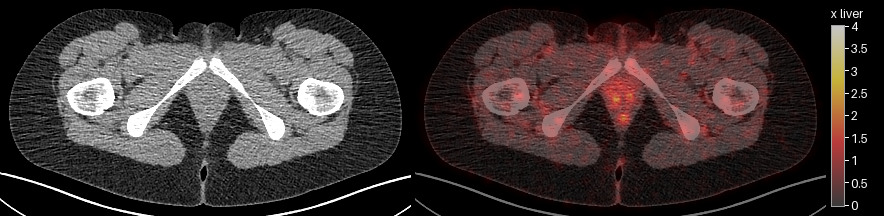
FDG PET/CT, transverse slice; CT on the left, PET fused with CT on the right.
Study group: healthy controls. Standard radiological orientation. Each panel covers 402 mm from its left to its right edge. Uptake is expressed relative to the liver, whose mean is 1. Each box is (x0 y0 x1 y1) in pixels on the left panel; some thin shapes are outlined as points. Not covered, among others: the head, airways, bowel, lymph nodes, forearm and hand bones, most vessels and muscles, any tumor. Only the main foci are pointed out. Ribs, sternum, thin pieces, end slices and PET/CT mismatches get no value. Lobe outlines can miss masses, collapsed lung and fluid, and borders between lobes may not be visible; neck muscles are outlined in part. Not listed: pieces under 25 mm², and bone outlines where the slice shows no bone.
Pelvis.
[{"structure": "left gluteus maximus", "location": "(231 119 345 167)", "uptake": "about 0.3 x liver"}, {"structure": "right gluteus maximus", "location": "(65 114 182 164)", "uptake": "about 0.3 x liver"}, {"structure": "left iliopsoas muscle", "location": "(291 62 308 78)"}, {"structure": "right iliopsoas muscle", "location": "(103 61 119 76)"}, {"structure": "left pubis", "location": "outline 214,54 219,56 224,66 241,82 250,98 237,92 209,67 209,61", "uptake": "about 0.9 x liver"}, {"structure": "left ischium", "location": "(254 104 284 140)", "uptake": "about 0.6 x liver"}, {"structure": "right ischium", "location": "(128 104 159 136)", "uptake": "about 0.6 x liver"}, {"structure": "right pubis", "location": "outline 197,57 204,59 204,70 165,98 175,82 191,67"}, {"structure": "left femur", "location": "(297 78 344 115)", "uptake": "about 0.6 x liver"}, {"structure": "right femur", "location": "(66 77 114 115)", "uptake": "about 0.5 x liver"}]